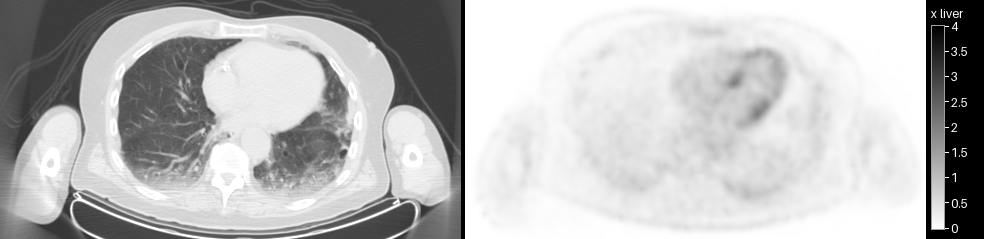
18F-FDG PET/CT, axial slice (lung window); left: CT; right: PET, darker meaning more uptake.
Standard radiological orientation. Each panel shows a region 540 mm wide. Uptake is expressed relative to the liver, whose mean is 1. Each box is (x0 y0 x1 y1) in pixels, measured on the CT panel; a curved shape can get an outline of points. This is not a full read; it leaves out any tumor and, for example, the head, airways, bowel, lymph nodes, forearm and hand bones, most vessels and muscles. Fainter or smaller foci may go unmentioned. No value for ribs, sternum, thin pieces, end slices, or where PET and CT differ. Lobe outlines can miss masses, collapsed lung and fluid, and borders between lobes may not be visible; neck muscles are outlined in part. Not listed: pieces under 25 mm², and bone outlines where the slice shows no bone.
The slice passes through the chest.
Left lower lobe (253 127 350 188): mean uptake 0.5 times the liver's. Right lower lobe (117 94 218 181) and (168 174 177 180): mean uptake 0.4 times the liver's. Right middle lobe (120 36 241 116): mean uptake 0.2 times the liver's. Left upper lobe, outline 302,45 306,45 312,52 323,54 345,88 345,115 337,119 343,122 337,123 342,137 330,130 337,122 334,120 323,122 328,129 316,126 296,128 304,118 320,107 326,85 321,63 308,49 302,48, mean uptake 0.3 times the liver's. The myocardium is at outline 296,52 305,53 317,62 321,71 321,86 313,105 301,118 290,125 278,127 273,122 292,115 308,98 314,83 313,69 307,61 295,58 288,61 268,85 257,86 256,82 276,62, peak uptake 2.0 times the liver's mean. Left atrium (234 102 272 124): mean uptake 0.8 times the liver's. The right atrium is at (203 62 241 110), mean uptake 0.7 times the liver's. The left ventricle is at (252 59 313 121), mean uptake 0.9 times the liver's. Right ventricle, (231 44 289 83), mean uptake 0.7 times the liver's. Aorta (242 127 269 158): mean uptake 0.8 times the liver's. Left deep back muscles, (229 193 270 214), mean uptake 0.4 times the liver's. Right deep back muscles, (183 190 220 210), mean uptake 0.3 times the liver's. Left humerus (403 144 421 166): mean uptake 0.2 times the liver's. The right humerus is at (40 148 59 175), mean uptake 0.2 times the liver's. The sternum is at (222 23 264 35). Vertebrae (parts of two levels): outline 225,144 237,147 245,156 244,163 240,160 235,150 228,148 219,155 216,160 217,166 214,164 214,151 and (212 164 241 173) and (214 175 222 182) and (233 176 242 182) and outline 213,181 219,182 224,186 240,183 242,183 242,186 230,192 224,205 223,194 218,187 212,184. Right ribs at (133 45 148 57) and (115 65 123 79) and (111 91 118 106) and (110 119 116 134) and (112 152 122 168) and (137 187 165 199). The left ribs are at (330 59 343 76) and (349 84 355 99) and (354 112 361 129) and (349 143 356 158) and (337 171 349 184) and (288 199 314 209).